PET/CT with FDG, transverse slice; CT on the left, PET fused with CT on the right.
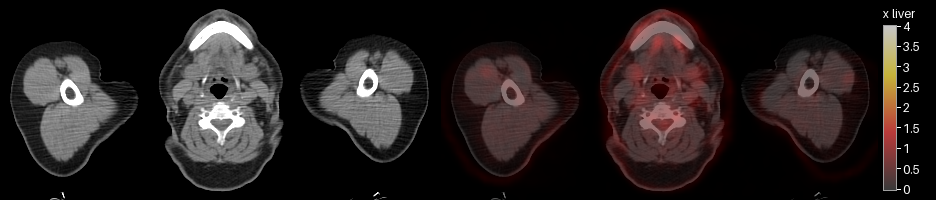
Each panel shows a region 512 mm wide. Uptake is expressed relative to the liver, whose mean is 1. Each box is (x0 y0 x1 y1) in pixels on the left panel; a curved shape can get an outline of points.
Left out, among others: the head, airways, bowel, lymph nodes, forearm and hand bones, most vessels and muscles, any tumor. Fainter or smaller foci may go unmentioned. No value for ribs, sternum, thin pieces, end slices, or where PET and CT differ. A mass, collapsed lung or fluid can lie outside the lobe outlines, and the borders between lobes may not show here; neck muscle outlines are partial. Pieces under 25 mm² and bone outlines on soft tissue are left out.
Level of the middle cervical spine.
Left humerus, (357 70 377 96), mean uptake 0.2 times the liver's. The right humerus is at (61 80 82 106), mean uptake 0.3 times the liver's. The cervical vertebra is at (199 105 244 144).